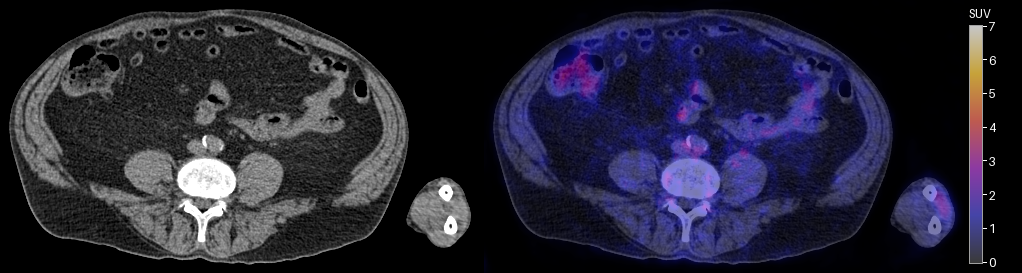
18F-FDG PET/CT, transverse slice; left: CT; right: fused PET/CT.
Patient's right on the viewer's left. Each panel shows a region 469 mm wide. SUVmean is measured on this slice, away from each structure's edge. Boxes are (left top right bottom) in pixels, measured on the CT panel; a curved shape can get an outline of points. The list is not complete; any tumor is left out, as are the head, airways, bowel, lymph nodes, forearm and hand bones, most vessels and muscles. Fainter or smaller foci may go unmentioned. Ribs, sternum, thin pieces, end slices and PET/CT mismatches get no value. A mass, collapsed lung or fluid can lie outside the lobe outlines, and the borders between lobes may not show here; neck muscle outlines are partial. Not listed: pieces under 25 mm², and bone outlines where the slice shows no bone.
Abdomen.
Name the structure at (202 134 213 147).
Right common iliac artery.
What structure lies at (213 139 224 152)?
Left common iliac artery.
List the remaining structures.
Left psoas: (239 153 280 199); SUVmean 1.3
Inferior vena cava: (190 143 200 150)
Right deep back muscles: (131 208 195 250); SUVmean 0.8
Vertebrae (parts of two levels): (177 159 235 198) and (221 202 226 209) and outline 187,203 202,214 211,208 220,207 221,215 213,215 207,220 203,241 197,238 199,223 196,217 184,209; SUVmean 1.6
Right psoas: (127 151 172 190); SUVmean 1.0
Left deep back muscles: (210 214 273 255); SUVmean 0.8